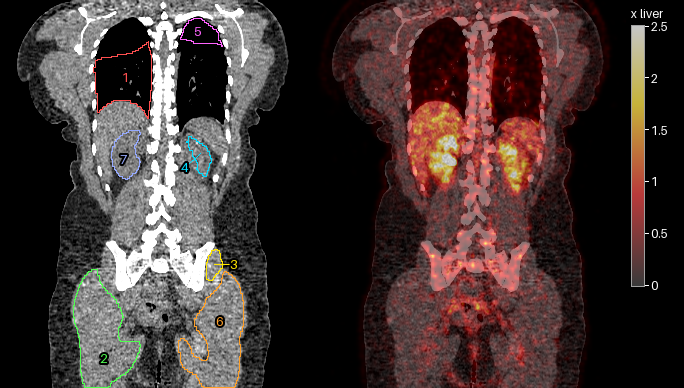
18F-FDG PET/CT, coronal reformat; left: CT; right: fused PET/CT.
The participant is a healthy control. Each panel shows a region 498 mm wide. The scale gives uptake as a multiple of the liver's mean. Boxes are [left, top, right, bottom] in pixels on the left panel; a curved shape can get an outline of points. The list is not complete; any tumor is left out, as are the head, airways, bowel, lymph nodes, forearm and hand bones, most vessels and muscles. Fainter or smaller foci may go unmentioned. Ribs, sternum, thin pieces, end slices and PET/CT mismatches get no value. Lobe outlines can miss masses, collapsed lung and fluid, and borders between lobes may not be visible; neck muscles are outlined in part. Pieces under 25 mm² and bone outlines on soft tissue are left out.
The plane lies in the back part of the trunk.
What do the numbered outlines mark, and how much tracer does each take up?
1: right lower lobe, mean uptake 0.3 times the liver's
2: right gluteus maximus, mean uptake 0.2 times the liver's
3: left gluteus medius, mean uptake 0.2 times the liver's
4: left kidney, mean uptake 1.5 times the liver's
5: left upper lobe, mean uptake 0.3 times the liver's
6: left gluteus maximus, mean uptake 0.2 times the liver's
7: right kidney, mean uptake 1.9 times the liver's
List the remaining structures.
Liver: [95, 102, 144, 181]; here 1.1 times the whole liver's mean
Left lower lobe: [176, 40, 227, 129]; mean uptake 0.3 times the liver's
Right upper lobe: [95, 19, 148, 59]; mean uptake 0.2 times the liver's
Spleen: [186, 119, 225, 156]; mean uptake 0.9 times the liver's
Left deep back muscles: [171, 176, 203, 245] and [166, 0, 181, 19]; mean uptake 0.2 times the liver's
Right deep back muscles: [142, 0, 160, 21] and [129, 215, 144, 244]; mean uptake 0.2 times the liver's
Right gluteus medius: [100, 249, 114, 285]; mean uptake 0.2 times the liver's
Left ilium: [187, 242, 213, 290]; mean uptake 0.6 times the liver's
Right ilium: outline 110,240 114,240 114,242 116,243 116,245 118,246 118,248 122,250 122,251 124,253 125,253 125,255 124,256 124,258 125,259 125,267 124,268 124,270 125,271 126,276 128,278 129,280 129,282 130,283 130,286 128,286 126,287 125,289 122,289 121,290 119,289 117,289 117,284 115,283 115,277 117,276 117,271 117,273 118,274 118,279 120,281 123,281 126,277 125,276 125,271 124,270 124,266 121,263 120,263 119,261 118,262 118,264 121,268 117,268 117,265 115,264 115,258 114,257 114,255 112,254 112,252 111,250 109,248 108,248 108,247 106,245 106,243 107,242 109,242; mean uptake 0.6 times the liver's
Sacrum: [126, 250, 168, 283] and [169, 250, 191, 285]; mean uptake 0.8 times the liver's
Left scapula: outline 217,4 226,12 233,12 236,9 242,10 241,14 236,18 242,35 243,47 247,51 242,65 241,35 238,26 229,15 221,14 218,11 216,8; mean uptake 0.3 times the liver's
Right scapula: outline 79,7 83,7 86,15 89,18 94,19 88,23 81,35 80,55 76,52 75,45 80,41 81,32 86,24 86,20 79,12 and [102, 12, 114, 18]
Vertebrae (parts of 17 levels): [161, 1, 165, 8] and [161, 12, 166, 18] and [175, 15, 180, 22] and [147, 18, 152, 24] and [156, 22, 172, 31] and [166, 31, 177, 40] and [152, 32, 162, 40] and [155, 41, 158, 49] and [169, 41, 172, 49] and [156, 56, 158, 68] and [167, 56, 170, 65] and [154, 69, 162, 81] and [164, 69, 170, 81] and [153, 82, 171, 94] and [153, 97, 160, 109] and [164, 97, 170, 109] and [152, 110, 160, 122] and [164, 110, 171, 121] and [152, 124, 158, 138] and [167, 124, 172, 134] and [152, 141, 157, 153] and [166, 141, 173, 156] and [166, 157, 177, 183] and [152, 160, 158, 173] and [168, 173, 174, 188] and [144, 176, 170, 204] and [170, 195, 175, 205] and [149, 196, 153, 208] and [149, 204, 169, 224] and [145, 214, 148, 224] and [145, 224, 177, 241] and [142, 233, 155, 249] and [177, 234, 179, 239] and [166, 240, 175, 249]; mean uptake 0.6 times the liver's
Right ribs: [139, 16, 145, 24] and [100, 29, 106, 36] and [147, 29, 151, 36] and [94, 41, 99, 46] and [150, 42, 154, 47] and [91, 51, 95, 58] and [152, 53, 155, 60] and [89, 64, 93, 74] and [152, 66, 154, 72] and [91, 82, 94, 91] and [92, 100, 95, 109] and [150, 110, 152, 115] and [92, 120, 96, 131] and [92, 143, 95, 154] and [147, 145, 150, 153] and [98, 167, 100, 175] and [105, 184, 108, 189]
Left ribs: [183, 12, 212, 19] and [218, 25, 223, 33] and [177, 28, 181, 34] and [223, 40, 226, 47] and [173, 41, 177, 47] and [172, 53, 174, 60] and [227, 57, 229, 65] and [171, 66, 173, 74] and [227, 76, 231, 85] and [172, 81, 173, 85] and [227, 91, 229, 101] and [171, 94, 173, 101] and [172, 108, 175, 116] and [225, 110, 228, 121] and [174, 126, 177, 134] and [227, 130, 229, 141] and [174, 145, 179, 151] and [223, 154, 226, 164] and [213, 176, 217, 181]
Increased uptake in or close to the left kidney lies at [185, 145, 201, 154], [194, 170, 201, 178] and [196, 157, 198, 160]; highest among them: peak above 2.5 times the liver's mean, the top of the scale. On PET there is increased uptake at [115, 152, 140, 170], [124, 136, 141, 150] and [129, 174, 132, 179], in or next to the right kidney (highest among them: peak above 2.5 times the liver's mean, the top of the scale).
Further areas of uptake in the abdomen or pelvis: [197, 184, 202, 186]; peak uptake 2.2 times the liver's mean.